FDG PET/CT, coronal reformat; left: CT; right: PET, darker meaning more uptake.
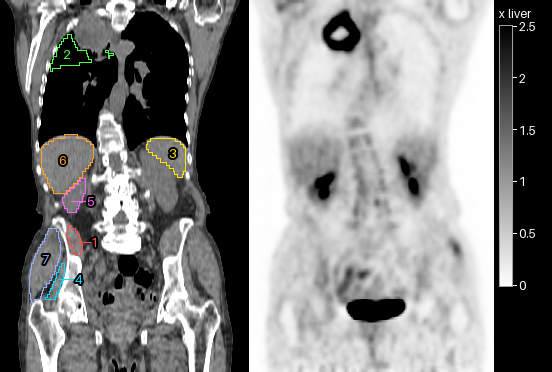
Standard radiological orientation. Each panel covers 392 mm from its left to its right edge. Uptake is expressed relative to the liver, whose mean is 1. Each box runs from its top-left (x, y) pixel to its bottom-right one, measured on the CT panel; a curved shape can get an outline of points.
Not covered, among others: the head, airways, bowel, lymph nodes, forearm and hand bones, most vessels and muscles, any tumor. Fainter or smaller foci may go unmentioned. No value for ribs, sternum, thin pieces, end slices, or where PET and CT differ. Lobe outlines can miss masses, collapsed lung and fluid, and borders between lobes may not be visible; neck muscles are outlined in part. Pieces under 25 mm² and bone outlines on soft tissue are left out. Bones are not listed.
The plane lies in the middle of the trunk.
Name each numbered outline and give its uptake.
1: right iliacus
2: right upper lobe, mean uptake 0.2 times the liver's
3: spleen, mean uptake 1.0 times the liver's
4: right gluteus minimus, mean uptake 0.5 times the liver's
5: right kidney, above 2.5 times the liver's mean, the top of the scale
6: liver, mean uptake on this slice 1.2 times the whole liver's mean
7: right gluteus medius, mean uptake 0.5 times the liver's
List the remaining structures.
Urinary bladder: (121, 303) to (145, 318); peak above 2.5 times the liver's mean, the top of the scale
Left kidney: (140, 150) to (177, 212); mean uptake 2.2 times the liver's
Left lower lobe: (123, 84) to (186, 149) and (126, 59) to (132, 83); mean uptake 0.3 times the liver's
Right lower lobe: (39, 56) to (117, 146); mean uptake 0.3 times the liver's
Left upper lobe: (122, 13) to (188, 99); mean uptake 0.2 times the liver's
Aorta: (110, 81) to (125, 115) and (117, 41) to (133, 55); mean uptake 0.8 times the liver's
Pulmonary artery: (136, 63) to (147, 74)
Right deep back muscles: (103, 0) to (107, 2)
Left gluteus medius: (187, 228) to (218, 296); mean uptake 0.7 times the liver's
Left gluteus minimus: (182, 259) to (199, 299)
Left iliacus: (161, 231) to (177, 255)
Increased uptake in or close to the urinary bladder lies at (98, 300) to (155, 321); peak above 2.5 times the liver's mean, the top of the scale. On PET there is increased uptake at (150, 156) to (169, 196), in or next to the left kidney (peak above 2.5 times the liver's mean, the top of the scale). Increased uptake in or close to the right kidney lies at (65, 172) to (85, 199); peak above 2.5 times the liver's mean, the top of the scale.
An area of increased uptake lies in the chest, right of the midline, next to the right upper lobe and a right rib, covering (73, 9) to (112, 52); peak above 2.5 times the liver's mean, the top of the scale. There is a focus of increased uptake at the level of the lower neck, 14 cm right of the midline, next to the right scapula (peak uptake 1.6 times the liver's mean), at (29, 3) to (34, 8). Focal uptake at the level of the lower neck, 13 cm right of the midline, next to the right scapula, at (39, 0) to (41, 2): peak uptake 1.4 times the liver's mean.